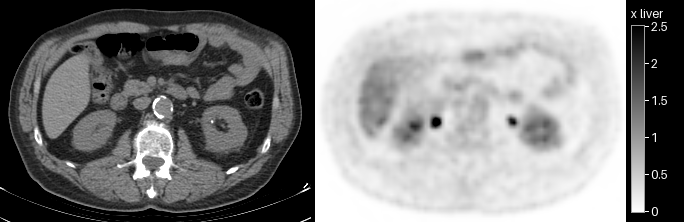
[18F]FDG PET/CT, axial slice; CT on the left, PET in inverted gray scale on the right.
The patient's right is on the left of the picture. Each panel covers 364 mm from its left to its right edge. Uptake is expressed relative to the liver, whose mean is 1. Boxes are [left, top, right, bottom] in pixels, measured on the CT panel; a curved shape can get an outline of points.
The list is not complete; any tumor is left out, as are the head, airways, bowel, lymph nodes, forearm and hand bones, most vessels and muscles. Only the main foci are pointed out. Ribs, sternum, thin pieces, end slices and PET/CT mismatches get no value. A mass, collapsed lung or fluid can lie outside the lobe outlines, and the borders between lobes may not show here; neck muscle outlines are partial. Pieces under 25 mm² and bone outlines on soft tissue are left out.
Abdomen.
Left kidney, [202, 106, 246, 151], about 1.1 x liver. The right kidney is at [72, 110, 115, 151], about 1.1 x liver. Liver [42, 53, 90, 138]: mean uptake on this slice 1.0 times the whole liver's mean. The pancreas is at [124, 79, 151, 95], about 0.8 x liver. The aorta is at [152, 97, 172, 116], about 0.8 x liver. IVC: [133, 97, 150, 109]. Left paraspinal muscles [160, 169, 217, 201]: about 0.2 x liver. Right paraspinal muscles [82, 170, 145, 200]: about 0.3 x liver. Left psoas muscle, [177, 132, 193, 161], about 0.3 x liver. Right psoas muscle [116, 133, 129, 158]: about 0.4 x liver. Vertebrae (parts of two levels), [118, 124, 175, 179] and [140, 170, 148, 176] and [157, 170, 163, 176] and [148, 188, 154, 197], about 0.6 x liver. Right ribs: [35, 131, 40, 144] and [67, 162, 73, 166]. Left ribs at [262, 140, 270, 152] and [227, 167, 236, 173].
On PET there is increased uptake at [195, 119, 200, 123], in or next to the left kidney (peak above the display maximum of 2.5 x liver). On PET there is increased uptake at [117, 117, 125, 126], in or next to the right kidney (peak above the display maximum of 2.5 x liver).